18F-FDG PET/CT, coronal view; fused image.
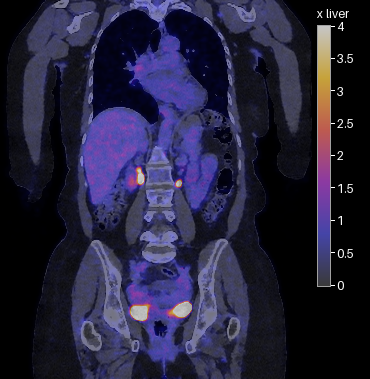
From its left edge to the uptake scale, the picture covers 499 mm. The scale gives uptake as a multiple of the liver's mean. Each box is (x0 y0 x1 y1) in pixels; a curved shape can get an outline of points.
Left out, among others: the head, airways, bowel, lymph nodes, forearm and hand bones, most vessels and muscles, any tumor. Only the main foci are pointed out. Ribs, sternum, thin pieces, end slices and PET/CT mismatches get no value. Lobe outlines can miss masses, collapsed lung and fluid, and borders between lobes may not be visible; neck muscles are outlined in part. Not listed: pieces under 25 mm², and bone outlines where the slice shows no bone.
The plane lies in the middle of the trunk.
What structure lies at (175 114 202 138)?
Stomach, mean uptake 0.5 times the liver's.
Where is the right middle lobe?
At (102 74 139 90).
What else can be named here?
Pancreas: (182 138 201 153); mean uptake 0.8 times the liver's
Right psoas: (126 183 143 242); mean uptake 0.2 times the liver's
Right ribs: (129 4 137 9) and (110 14 118 20) and (97 29 102 37) and (92 45 95 53) and (89 59 93 69) and (89 76 92 85) and (88 93 92 103) and (88 113 92 124) and (82 134 85 143) and (80 156 81 163)
Left ventricle: (177 85 196 103); mean uptake 0.9 times the liver's
Left atrium: (146 70 184 100); mean uptake 0.8 times the liver's
Inferior vena cava: (138 131 146 152)
Right kidney: (126 173 137 188)
Left gluteus minimus: (214 268 225 313); mean uptake 0.2 times the liver's
Left psoas: (173 186 193 240); mean uptake 0.2 times the liver's
Liver: (84 105 146 204); mean uptake on this slice 1.0 times the whole liver's mean
Myocardium: (176 81 205 110); mean uptake 0.6 times the liver's
Vertebrae (parts of 7 levels): (133 0 177 15) and (152 15 160 19) and (147 146 167 162) and (146 165 173 183) and (146 189 173 205) and (144 210 155 220) and (163 210 174 220) and (140 231 177 247); mean uptake 0.6 times the liver's
Right scapula: outline 84,11 89,11 89,13 84,14 79,20 78,29 71,33 69,32 67,26 72,22 74,15 83,13 and (53 0 67 7); mean uptake 0.4 times the liver's
Right gluteus medius: (75 246 97 322); mean uptake 0.2 times the liver's
Right lower lobe: (93 83 158 122); mean uptake 0.2 times the liver's
Right gluteus minimus: (88 269 104 319); mean uptake 0.3 times the liver's
Left scapula: (230 4 256 22); mean uptake 0.4 times the liver's
Right ilium and acetabulum: outline 91,240 99,240 106,257 120,275 118,299 120,300 120,307 125,318 129,337 109,325 105,318 103,309 105,302 105,274 101,260 90,244; mean uptake 0.3 times the liver's
Right iliacus: (105 246 120 268)
Left gluteus medius: (219 246 243 314); mean uptake 0.2 times the liver's
Left iliacus: (199 243 213 267); mean uptake 0.1 times the liver's
Right ischium: (131 339 139 350)
Sacrum: (142 250 174 262); mean uptake 0.5 times the liver's
Right upper lobe: (93 10 157 83); mean uptake 0.2 times the liver's
Left adrenal gland: (175 138 179 149)
Left ilium, acetabulum and ischium: outline 219,239 228,240 228,243 221,250 213,273 212,292 216,308 215,318 195,341 195,350 186,352 184,341 191,338 194,333 200,300 198,274 207,264; mean uptake 0.3 times the liver's
Left gluteus maximus: (230 348 239 375) and (244 298 246 307); mean uptake 0.2 times the liver's
Left lower lobe: (224 113 228 115)
Right femur: (80 320 100 349); mean uptake 0.1 times the liver's
Left kidney: (188 154 197 173)
Pulmonary artery: (136 53 178 73); mean uptake 0.9 times the liver's
Left upper lobe: (165 9 228 112); mean uptake 0.2 times the liver's
Left ribs: (172 3 190 12) and (204 18 211 25) and (218 33 222 39) and (224 46 228 54) and (226 59 229 68) and (228 75 231 85) and (227 93 231 104) and (229 113 234 124) and (236 135 240 145) and (238 160 240 169)
Aorta: (158 118 171 147) and (161 38 179 49); mean uptake 0.9 times the liver's
Left femur: (227 316 239 338); mean uptake 0.1 times the liver's
On PET there is increased uptake at (130 179 132 183) and (135 166 143 184), in or next to the right kidney (brightest of these: peak above 4 times the liver's mean, the top of the scale).
There is increased uptake at (168 301 191 317), (129 304 150 320) and (175 179 181 187) (brightest of these: peak above 4 times the liver's mean, the top of the scale).